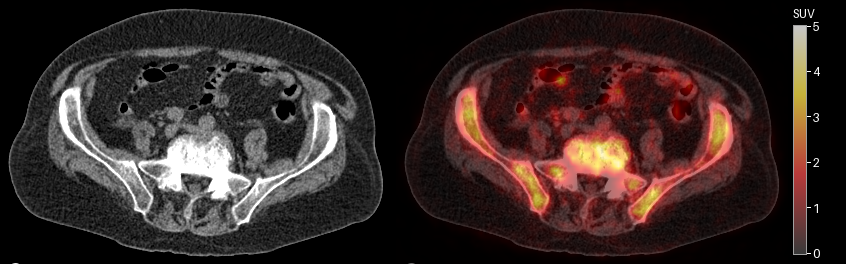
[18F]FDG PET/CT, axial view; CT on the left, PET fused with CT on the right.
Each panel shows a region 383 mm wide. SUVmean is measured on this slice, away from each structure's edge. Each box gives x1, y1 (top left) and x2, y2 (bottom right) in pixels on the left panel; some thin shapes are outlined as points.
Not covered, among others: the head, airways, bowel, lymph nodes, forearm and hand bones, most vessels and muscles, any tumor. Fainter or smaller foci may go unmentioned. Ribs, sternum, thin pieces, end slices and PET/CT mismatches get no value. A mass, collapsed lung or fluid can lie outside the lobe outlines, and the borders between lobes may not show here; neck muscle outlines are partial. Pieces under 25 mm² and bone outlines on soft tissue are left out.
The slice passes through the pelvis.
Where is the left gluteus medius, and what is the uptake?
Outline 339,141 342,141 345,160 342,171 332,182 269,210 258,211 261,203 276,189 317,168 335,150; mean SUV 0.6.
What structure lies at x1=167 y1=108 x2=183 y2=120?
Right iliac artery.
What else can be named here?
Sacrum: x1=137 y1=145 x2=250 y2=195; mean SUV 2.1
Right iliacus muscle: outline 85,123 91,126 104,145 109,148 126,149 131,152 132,156 113,156 99,147 90,136
Left common iliac artery: x1=199 y1=115 x2=215 y2=127
Left iliacus muscle: outline 309,120 312,121 312,137 305,159 289,170 264,173 264,168 273,161 289,157 298,150; mean SUV 0.8
Right paraspinal muscles: x1=152 y1=192 x2=183 y2=230; mean SUV 0.5
Left iliac bone: outline 313,100 324,102 335,116 336,142 332,152 315,166 277,185 255,206 249,221 237,225 231,210 250,192 257,179 302,166 313,142; mean SUV 2.7
Vertebra: x1=180 y1=137 x2=229 y2=159 and x1=167 y1=185 x2=178 y2=190 and x1=211 y1=193 x2=221 y2=198
Left psoas muscle: x1=244 y1=129 x2=266 y2=164; mean SUV 0.8
Left iliac vein: x1=184 y1=125 x2=223 y2=134
Right common iliac vein: x1=164 y1=125 x2=177 y2=137
Right psoas muscle: x1=133 y1=121 x2=154 y2=150; mean SUV 0.9
Right gluteus medius: outline 52,128 72,148 118,178 128,191 128,199 86,174 59,167 50,156 47,144; mean SUV 0.5
Right iliac bone: outline 74,85 80,87 80,118 90,141 113,159 132,160 136,173 152,196 144,216 134,210 133,197 122,180 103,162 74,144 62,129 59,102 62,93; mean SUV 2.7
Left paraspinal muscles: x1=195 y1=205 x2=231 y2=234; mean SUV 0.6